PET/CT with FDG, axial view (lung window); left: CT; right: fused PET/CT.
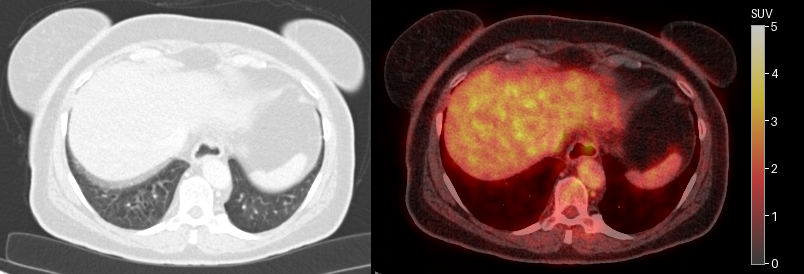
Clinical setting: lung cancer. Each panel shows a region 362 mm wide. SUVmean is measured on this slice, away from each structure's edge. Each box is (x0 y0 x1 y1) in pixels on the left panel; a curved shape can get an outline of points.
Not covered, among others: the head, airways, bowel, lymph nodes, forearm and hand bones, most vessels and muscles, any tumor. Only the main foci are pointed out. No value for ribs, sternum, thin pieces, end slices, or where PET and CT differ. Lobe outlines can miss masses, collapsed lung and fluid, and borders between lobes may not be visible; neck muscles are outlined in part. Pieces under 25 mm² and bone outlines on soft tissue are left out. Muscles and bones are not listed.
Lower chest and upper abdomen.
Outlined structures:
Liver: (70 62 224 178); SUVmean 2.6
Left lower lobe: outline 322,140 321,166 303,201 289,218 272,229 256,233 239,229 231,223 223,206 233,190 228,164 230,156 235,154 238,157 250,179 259,187 281,190 301,179 314,166; SUVmean 0.6
Right lower lobe: (65 139 189 229); SUVmean 0.8
Spleen: (253 153 306 186); SUVmean 2.0
Aorta: (203 159 230 189); SUVmean 2.3
Inferior vena cava: (165 131 187 153); SUVmean 2.5